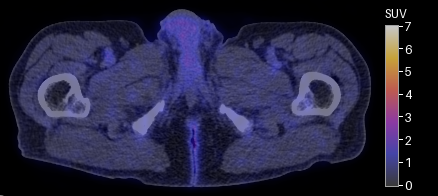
FDG PET/CT, axial slice; PET fused with CT.
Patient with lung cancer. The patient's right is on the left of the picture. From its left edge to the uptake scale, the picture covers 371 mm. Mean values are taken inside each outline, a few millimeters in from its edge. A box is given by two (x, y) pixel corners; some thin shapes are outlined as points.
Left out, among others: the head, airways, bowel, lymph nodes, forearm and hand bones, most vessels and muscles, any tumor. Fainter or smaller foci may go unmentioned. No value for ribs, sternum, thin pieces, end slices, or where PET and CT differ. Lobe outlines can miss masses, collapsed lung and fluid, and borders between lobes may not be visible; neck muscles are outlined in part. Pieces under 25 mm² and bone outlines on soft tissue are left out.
Pelvic level.
The left gluteus maximus is at (225, 126)-(335, 171), mean SUV 0.6. Right gluteus maximus, (46, 127)-(166, 168), mean SUV 0.5. Left ischiopubic ramus and ischium: (219, 104)-(249, 131). Right ischiopubic ramus and ischium: outline (162, 99) (164, 102) (162, 109) (156, 113) (146, 132) (144, 134) (137, 132) (133, 128) (134, 122) (146, 115). Left femur (291, 71)-(340, 115): mean SUV 0.5. Right femur, (37, 73)-(89, 117), mean SUV 0.5.